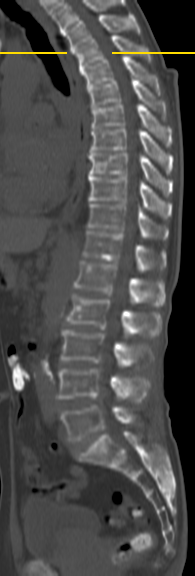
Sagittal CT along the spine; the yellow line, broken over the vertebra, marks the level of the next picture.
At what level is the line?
The line crosses the T4 vertebral body.
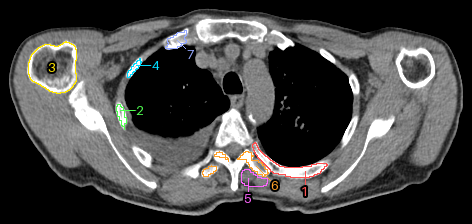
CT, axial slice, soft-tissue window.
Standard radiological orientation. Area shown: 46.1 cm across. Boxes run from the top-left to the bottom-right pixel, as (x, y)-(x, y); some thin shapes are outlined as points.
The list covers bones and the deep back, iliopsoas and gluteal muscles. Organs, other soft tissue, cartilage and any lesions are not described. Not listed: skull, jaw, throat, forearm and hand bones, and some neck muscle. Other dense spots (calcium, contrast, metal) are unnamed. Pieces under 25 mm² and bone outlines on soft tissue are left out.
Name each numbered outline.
1: left rib 5
2: right rib 3
3: right humerus
4: right rib 2
5: left paraspinal muscles
6: T5
7: right rib 1
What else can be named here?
T4: (216, 111)-(251, 145) and outline (216, 157) (224, 158) (232, 163) (235, 160) (245, 160) (236, 175) (236, 188) (234, 190) (231, 188) (231, 172) (222, 162) (217, 161)
Left rib 1: (278, 32)-(293, 49)
Left rib 2: (321, 49)-(335, 63)
Left rib 3: (348, 75)-(358, 94)
Left rib 4: (342, 117)-(357, 146)
Right rib 4: (134, 147)-(150, 166)
Right rib 5: (183, 150)-(213, 176)
Sternum: (200, 19)-(264, 42)
Left humerus: (396, 48)-(434, 88)
Left scapula: outline (379, 118) (392, 118) (386, 132) (368, 143) (354, 167) (342, 180) (323, 191) (326, 185) (338, 179) (355, 162) (363, 150) (370, 126)
Right scapula: outline (79, 82) (83, 83) (87, 102) (101, 116) (117, 151) (140, 177) (154, 182) (154, 187) (145, 184) (127, 168) (102, 133) (87, 128) (78, 118) (69, 96)
Right paraspinal muscles: (201, 167)-(229, 186)